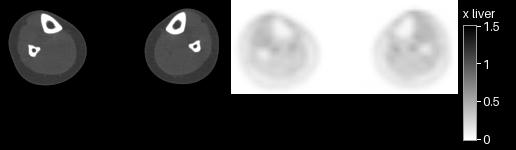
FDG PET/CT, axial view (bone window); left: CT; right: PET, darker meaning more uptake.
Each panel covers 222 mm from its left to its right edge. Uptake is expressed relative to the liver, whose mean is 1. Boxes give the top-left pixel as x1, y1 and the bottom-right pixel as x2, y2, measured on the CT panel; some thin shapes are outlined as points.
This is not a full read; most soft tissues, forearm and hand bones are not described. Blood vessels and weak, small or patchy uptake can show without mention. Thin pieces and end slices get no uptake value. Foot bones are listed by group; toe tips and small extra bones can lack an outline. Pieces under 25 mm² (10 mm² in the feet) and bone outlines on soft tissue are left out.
Lower legs.
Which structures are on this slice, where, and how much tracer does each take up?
[{"structure": "left fibula", "location": "x1=188 y1=40 x2=200 y2=52"}, {"structure": "right fibula", "location": "x1=28 y1=44 x2=40 y2=57"}, {"structure": "left tibia", "location": "x1=166 y1=11 x2=186 y2=35", "uptake": "mean uptake 0.1 times the liver's"}, {"structure": "right tibia", "location": "x1=40 y1=13 x2=61 y2=34", "uptake": "mean uptake 0.1 times the liver's"}]